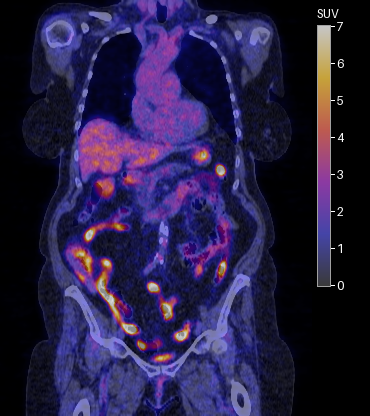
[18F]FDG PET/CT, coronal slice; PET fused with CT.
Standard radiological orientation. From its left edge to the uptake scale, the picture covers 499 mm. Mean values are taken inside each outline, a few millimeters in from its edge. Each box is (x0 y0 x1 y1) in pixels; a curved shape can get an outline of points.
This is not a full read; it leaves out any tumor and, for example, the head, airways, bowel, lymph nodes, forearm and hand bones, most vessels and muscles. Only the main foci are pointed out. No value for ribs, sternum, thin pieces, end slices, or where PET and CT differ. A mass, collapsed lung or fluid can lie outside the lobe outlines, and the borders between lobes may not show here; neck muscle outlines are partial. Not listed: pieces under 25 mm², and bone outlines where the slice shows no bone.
The plane lies in the front part of the trunk.
Structures:
- Urinary bladder: (150 350 174 363); peak SUV 6.5 in this picture
- Liver: (79 120 191 181); SUVmean 3.2
- Right middle lobe: (80 86 134 128); SUVmean 0.5, well below the liver
- Left upper lobe: (176 36 235 141); SUVmean 0.6, well below the liver
- Right upper lobe: (88 34 140 89); SUVmean 0.5, well below the liver
- Pancreas: outline 166,163 189,165 191,171 183,170 180,173 174,171 173,173 165,173 160,177 155,175 145,193 146,198 150,201 149,207 148,209 143,209 136,203 136,195 138,194 136,192 136,182 144,174 148,174; SUVmean 1.7, below the liver
- Stomach: (194 146 210 166) and (132 171 142 179); SUVmean 4.3; within 1 cm of its outline or inside it: peak above SUV 7, the top of the scale
- Left thyroid lobe: (167 0 171 14)
- Right thyroid lobe: (148 0 155 16)
- Myocardium: (166 97 208 138); SUVmean 2.0, below the liver
- Right atrium: (129 92 154 140); SUVmean 2.0, below the liver
- Left ventricle: (179 103 204 132); SUVmean 2.1, below the liver
- Right ventricle: (154 107 189 141); SUVmean 2.2, below the liver
- Aorta: (136 43 177 104) and (157 219 167 258); SUVmean 2.4, below the liver
- Left external iliac artery: (197 320 201 325)
- Right common iliac artery: (143 259 158 273)
- Right external iliac or femoral artery: (118 326 121 333)
- Left external iliac or femoral vein: (194 326 199 334)
- Right external iliac or femoral vein: (118 332 123 338)
- Portal and splenic vein: (154 176 157 181)
- Main pulmonary artery: (161 71 180 100); SUVmean 2.5, below the liver
- Left gluteus medius: (241 289 251 327); SUVmean 0.9
- Right gluteus medius: (63 309 73 336); SUVmean 1.1
- Left gluteus minimus: (230 296 245 336); SUVmean 0.8
- Right gluteus minimus: (71 300 84 342); SUVmean 0.8
- Left iliopsoas: outline 230,281 229,295 222,305 215,323 212,327 204,329 200,318 200,307 203,305 205,309 210,309 218,301 and (219 347 235 376); SUVmean 1.1
- Right iliopsoas: (88 302 115 336) and (85 356 101 374); SUVmean 0.9
- Left ilium, acetabulum and pubic bone: outline 237,274 243,274 248,277 248,286 244,284 237,289 229,304 225,333 214,334 208,349 205,351 201,353 190,351 173,376 163,374 162,365 168,365 178,360 202,332 216,329 220,311 230,295 232,283; SUVmean 1.1
- Right hip bone: outline 70,285 75,285 79,290 95,320 100,338 116,337 120,339 143,362 156,365 159,371 158,374 148,376 146,371 136,363 131,355 126,357 117,357 116,355 115,357 110,353 110,349 107,346 94,340 82,307 74,297 65,295 65,289; SUVmean 1.1
- Left clavicle: (206 15 215 23)
- Right clavicle: (90 13 110 20)
- Left femur: (231 380 249 415) and (211 337 226 353); SUVmean 0.7
- Right femur: (73 399 89 415) and (101 349 103 353); SUVmean 0.8
- Left humerus: (250 26 268 44); SUVmean 0.8
- Right humerus: (46 19 72 48); SUVmean 0.9
- Left scapula: (235 30 240 38)
- Right scapula: (81 22 87 31)
- Right ribs: (117 28 129 35) and (102 37 107 42) and (93 54 96 59) and (88 71 92 80) and (82 90 86 96) and (79 105 83 111) and (75 122 79 128) and (74 150 76 160) and (75 178 81 185)
- Left ribs: (190 32 202 38) and (210 41 215 48) and (221 56 225 63) and (226 75 229 81) and (230 94 234 100) and (233 111 237 117) and (235 127 239 136) and (235 156 238 166) and (232 180 238 188)
Further areas of uptake in the abdomen or pelvis: (96 272 118 319), (75 251 90 271), (161 302 171 319), (121 322 136 334), (175 326 187 340) and (84 229 94 241); highest among them: peak above SUV 7, the top of the scale.